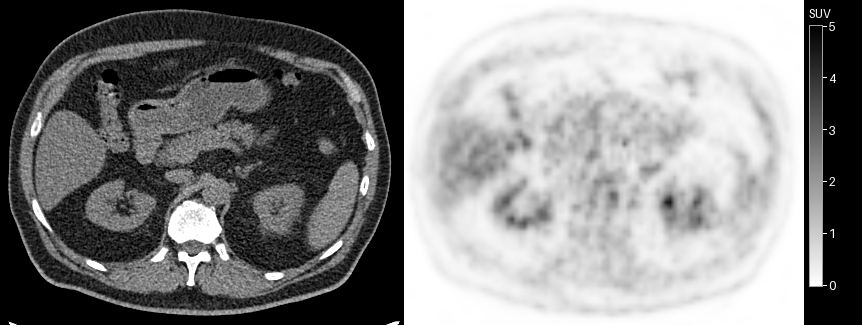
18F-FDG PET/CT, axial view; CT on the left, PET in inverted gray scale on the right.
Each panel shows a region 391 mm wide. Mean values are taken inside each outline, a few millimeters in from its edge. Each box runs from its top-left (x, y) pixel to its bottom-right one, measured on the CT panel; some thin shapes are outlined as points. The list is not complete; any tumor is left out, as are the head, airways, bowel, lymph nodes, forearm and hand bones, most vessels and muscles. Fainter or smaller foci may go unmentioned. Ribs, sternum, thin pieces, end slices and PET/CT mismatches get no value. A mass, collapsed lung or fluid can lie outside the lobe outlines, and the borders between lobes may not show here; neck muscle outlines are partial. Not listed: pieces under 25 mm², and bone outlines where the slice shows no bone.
Abdominal level.
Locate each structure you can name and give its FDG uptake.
Structures:
- Left adrenal gland: (236, 162) to (261, 178)
- Left kidney: (252, 183) to (302, 233); SUVmean about 2.2
- Right kidney: (85, 180) to (155, 230); SUVmean about 2.2
- Liver: (35, 110) to (105, 209); SUVmean about 1.8
- Pancreas: (159, 120) to (256, 164); SUVmean about 1.3
- Spleen: (308, 162) to (358, 249); SUVmean about 1.1
- Stomach: (129, 66) to (268, 132); SUVmean about 0.9
- Aorta: (202, 177) to (230, 204); SUVmean about 1.4
- Inferior vena cava: (165, 170) to (191, 182); SUVmean about 1.4
- Portal and splenic vein: outline (220, 140) (231, 140) (241, 150) (238, 153) (225, 147) (199, 150) (191, 161) (180, 161) (182, 156) (180, 153) (183, 150) (190, 148) (196, 151)
- Left deep back muscles: (197, 262) to (262, 295); SUVmean about 0.9
- Right deep back muscles: (115, 262) to (185, 289); SUVmean about 0.8
- Vertebra: (168, 208) to (221, 242) and outline (179, 253) (185, 253) (189, 257) (195, 257) (200, 253) (208, 254) (208, 261) (200, 261) (196, 265) (191, 286) (188, 284) (188, 265) (179, 259)
- Right ribs: (31, 113) to (41, 135) and (32, 199) to (50, 229) and (151, 248) to (167, 261) and (86, 260) to (105, 270)
- Left ribs: (365, 130) to (373, 149) and (362, 176) to (367, 193) and (320, 240) to (342, 258) and (216, 244) to (228, 259) and (266, 273) to (282, 278)
On PET there is increased uptake at (261, 199) to (267, 204), in or next to the left kidney (peak SUV 4.6 in this picture).